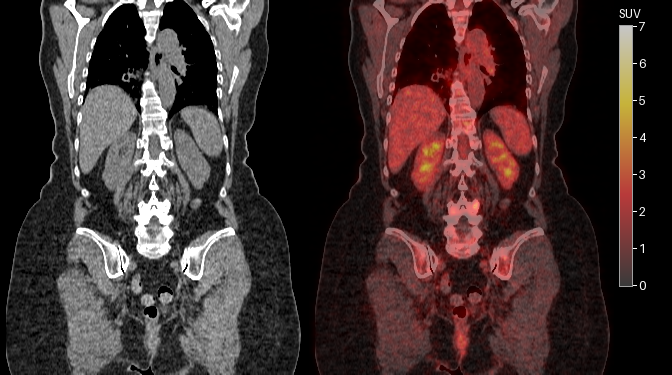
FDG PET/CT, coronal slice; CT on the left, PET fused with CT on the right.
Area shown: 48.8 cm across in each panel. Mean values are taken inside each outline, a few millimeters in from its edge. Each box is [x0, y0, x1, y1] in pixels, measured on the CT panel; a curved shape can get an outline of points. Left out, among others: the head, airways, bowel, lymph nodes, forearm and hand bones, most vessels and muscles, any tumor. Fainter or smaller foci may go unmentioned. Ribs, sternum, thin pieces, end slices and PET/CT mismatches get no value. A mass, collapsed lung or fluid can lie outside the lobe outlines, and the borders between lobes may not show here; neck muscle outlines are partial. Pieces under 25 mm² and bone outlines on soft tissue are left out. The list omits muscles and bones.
The plane lies in the back part of the trunk.
Structures:
Left kidney: [174, 129, 209, 186]; SUVmean about 2.7, above the liver
Right kidney: [102, 131, 134, 188]; SUVmean about 3.0, above the liver
Liver: [79, 86, 136, 171]; SUVmean about 2.2
Left lower lobe: [170, 73, 216, 111] and [213, 109, 216, 113]; SUVmean about 0.7, well below the liver
Right lower lobe: outline 143,52 146,54 144,56 146,65 138,66 137,68 133,66 125,68 123,66 118,79 127,84 131,81 130,79 135,82 131,84 130,91 128,87 124,89 119,81 110,83 106,76 106,81 102,83 96,83 92,87 86,85 88,73 93,69 119,66 123,62 137,58 and [132, 88, 136, 95]; SUVmean about 0.7, well below the liver
Left upper lobe: [159, 0, 216, 89]; SUVmean about 0.6, well below the liver
Right upper lobe: [88, 4, 144, 70]; SUVmean about 0.6, well below the liver
Spleen: [180, 107, 222, 155]; SUVmean about 2.1, similar to the liver
Aorta: [158, 64, 175, 106] and [157, 30, 177, 53]; SUVmean about 1.7, below the liver
Pulmonary artery: [168, 52, 180, 63]; SUVmean about 2.0, similar to the liver
On PET there is increased uptake at [196, 169, 200, 175], in or next to the left kidney (peak SUV 4.6 in this picture). Increased uptake in or close to the right kidney lies at [112, 163, 120, 170], [115, 148, 122, 155] and [123, 144, 129, 149]; highest among them: peak SUV 4.9 in this picture.